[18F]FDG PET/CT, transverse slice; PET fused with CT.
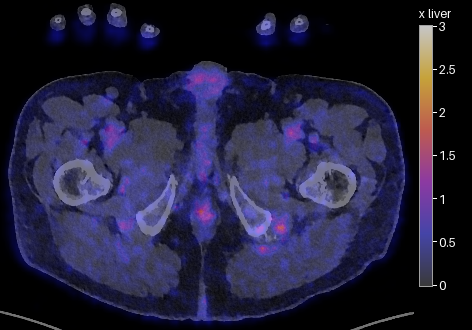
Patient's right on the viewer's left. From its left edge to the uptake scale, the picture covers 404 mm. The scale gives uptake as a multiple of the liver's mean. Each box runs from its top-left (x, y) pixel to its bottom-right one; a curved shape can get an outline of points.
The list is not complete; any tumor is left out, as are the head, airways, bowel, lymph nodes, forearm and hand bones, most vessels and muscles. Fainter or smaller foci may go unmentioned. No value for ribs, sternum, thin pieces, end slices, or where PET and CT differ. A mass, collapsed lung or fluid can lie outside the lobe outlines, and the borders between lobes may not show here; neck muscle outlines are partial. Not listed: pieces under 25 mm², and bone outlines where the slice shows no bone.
Pelvic level.
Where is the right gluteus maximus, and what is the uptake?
At (52, 215) to (178, 293); about 0.3 x liver.
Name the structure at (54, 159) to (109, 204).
Right femur, about 0.2 x liver.
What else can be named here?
Left ischiopubic ramus and ischium: (229, 176) to (271, 236); about 0.4 x liver
Right ischiopubic ramus and ischium: (137, 176) to (176, 235); about 0.3 x liver
Left femur: (299, 160) to (355, 207); about 0.2 x liver
Left gluteus maximus: (229, 217) to (355, 296); about 0.3 x liver